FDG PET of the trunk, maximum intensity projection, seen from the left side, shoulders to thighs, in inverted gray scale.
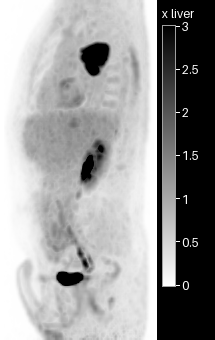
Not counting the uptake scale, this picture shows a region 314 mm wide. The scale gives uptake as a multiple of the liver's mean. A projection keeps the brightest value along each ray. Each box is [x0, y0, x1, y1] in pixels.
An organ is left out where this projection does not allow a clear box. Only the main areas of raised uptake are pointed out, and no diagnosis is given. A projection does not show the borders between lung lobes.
Heart [34, 67, 95, 114]: peak uptake 1.7 times the liver's mean. Liver, [22, 107, 123, 175], projected value about 1.1 x the liver's mean. The urinary bladder is at [54, 269, 87, 288], peak above 3 times the liver's mean, the top of the scale. The kidney region is at [77, 129, 114, 190], peak above 3 times the liver's mean, the top of the scale.
Increased uptake at the level of the chest covers [79, 43, 111, 77] (peak above 3 times the liver's mean, the top of the scale).
Further areas of uptake project over the abdomen or pelvis at [81, 259, 88, 268] and [77, 249, 83, 258]; highest among them: peak above 3 times the liver's mean, the top of the scale.